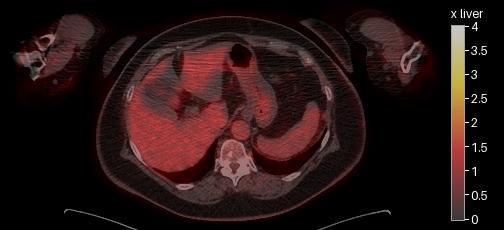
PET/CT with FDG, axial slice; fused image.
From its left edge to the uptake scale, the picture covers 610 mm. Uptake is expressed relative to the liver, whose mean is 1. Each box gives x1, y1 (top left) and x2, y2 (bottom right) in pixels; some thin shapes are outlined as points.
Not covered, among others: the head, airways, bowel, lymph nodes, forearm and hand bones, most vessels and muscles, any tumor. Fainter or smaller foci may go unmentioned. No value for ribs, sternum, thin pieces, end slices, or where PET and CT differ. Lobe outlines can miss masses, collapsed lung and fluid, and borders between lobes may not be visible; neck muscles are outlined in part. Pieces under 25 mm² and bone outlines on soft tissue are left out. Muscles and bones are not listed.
Lower chest and upper abdomen.
Gallbladder x1=144 y1=79 x2=176 y2=104: about 0.4 x liver. Liver x1=128 y1=42 x2=233 y2=171: mean uptake on this slice 0.9 times the whole liver's mean. The lower lobe of the left lung is at outline 323,132 318,147 310,157 297,169 288,173 269,173 254,159 252,150 269,160 289,160 310,148, about 0.4 x liver. Lower lobe of the right lung outline 214,141 216,143 213,148 212,163 199,179 187,183 176,182 156,170 173,173 189,169 206,154: about 0.4 x liver. Spleen x1=257 y1=103 x2=318 y2=157: about 0.8 x liver. Stomach with its contents x1=226 y1=43 x2=276 y2=127: about 0.6 x liver. The aorta is at x1=231 y1=121 x2=250 y2=139, about 0.9 x liver. The IVC is at x1=214 y1=122 x2=223 y2=130. Portal or splenic vein: x1=185 y1=105 x2=198 y2=115.